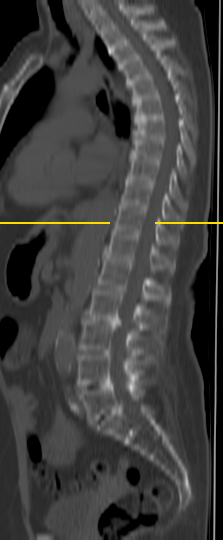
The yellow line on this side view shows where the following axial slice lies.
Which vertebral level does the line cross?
The line runs through the body of T11.
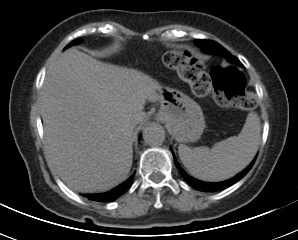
CT, axial slice, soft-tissue window.
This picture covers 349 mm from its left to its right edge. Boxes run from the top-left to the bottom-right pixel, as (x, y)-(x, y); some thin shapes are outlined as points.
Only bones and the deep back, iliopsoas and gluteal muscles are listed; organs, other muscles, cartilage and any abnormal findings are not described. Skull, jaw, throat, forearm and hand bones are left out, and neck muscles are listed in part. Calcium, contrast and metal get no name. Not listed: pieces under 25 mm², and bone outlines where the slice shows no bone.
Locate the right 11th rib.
At (130, 182)-(138, 191).
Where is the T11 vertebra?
At (139, 149)-(178, 193).
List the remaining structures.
Part of T10: (155, 193)-(161, 207)
Right 9th rib: (58, 182)-(83, 203)
Left 9th rib: (262, 123)-(268, 144)
Left deep back muscles: (162, 192)-(202, 209)
Left 10th rib: (211, 182)-(240, 199)
Right 8th rib: (37, 119)-(42, 138)
Left 11th rib: (180, 182)-(188, 189)
Left 8th rib: (256, 85)-(262, 98)
Right 10th rib: (107, 203)-(117, 208)
Right deep back muscles: (117, 193)-(153, 215)
Left 7th rib: (239, 55)-(249, 67)
Right 7th rib: (36, 69)-(44, 89)